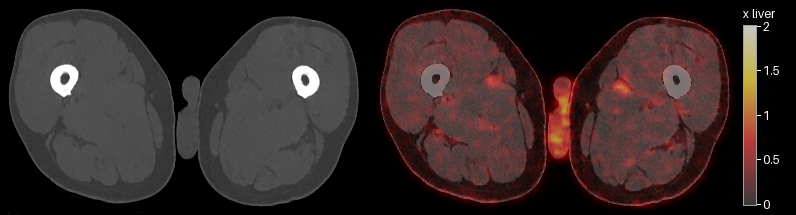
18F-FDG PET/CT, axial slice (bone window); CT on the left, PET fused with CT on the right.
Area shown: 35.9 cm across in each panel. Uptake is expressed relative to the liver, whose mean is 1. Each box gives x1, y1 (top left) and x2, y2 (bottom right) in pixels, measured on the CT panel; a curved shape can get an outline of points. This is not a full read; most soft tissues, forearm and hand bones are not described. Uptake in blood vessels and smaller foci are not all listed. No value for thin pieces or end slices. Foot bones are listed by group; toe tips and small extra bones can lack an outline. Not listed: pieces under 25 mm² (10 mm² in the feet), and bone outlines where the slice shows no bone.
Thighs.
On this slice:
Left femur: x1=293 y1=63 x2=319 y2=97; mean uptake 0.1 times the liver's
Right femur: x1=50 y1=61 x2=78 y2=96; mean uptake 0.1 times the liver's
Increased uptake between the thighs covers x1=176 y1=94 x2=198 y2=154 (peak uptake 1.4 times the liver's mean).